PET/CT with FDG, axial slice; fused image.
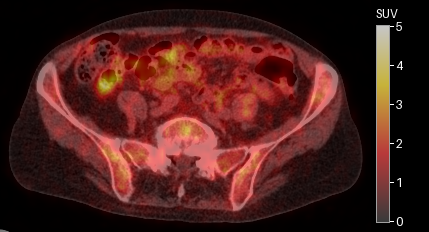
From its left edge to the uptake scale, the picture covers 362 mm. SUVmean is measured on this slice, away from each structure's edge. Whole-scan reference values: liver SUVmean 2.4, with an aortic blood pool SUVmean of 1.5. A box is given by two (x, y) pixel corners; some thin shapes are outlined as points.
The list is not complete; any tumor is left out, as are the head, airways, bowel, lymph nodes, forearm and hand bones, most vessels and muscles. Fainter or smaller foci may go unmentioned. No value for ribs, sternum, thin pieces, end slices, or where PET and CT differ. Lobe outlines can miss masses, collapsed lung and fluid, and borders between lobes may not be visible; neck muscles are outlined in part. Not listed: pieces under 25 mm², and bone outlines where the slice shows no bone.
Pelvis.
| Structure | Location | Uptake |
|---|---|---|
| left iliac artery | (218, 108)-(231, 119) | - |
| right iliac artery | (162, 94)-(178, 107) | - |
| left iliac vein | (202, 111)-(221, 127) | - |
| right iliac vein | (150, 106)-(169, 116) | - |
| left deep back muscles | (187, 183)-(224, 210) | SUVmean 0.7 |
| right deep back muscles | (138, 175)-(175, 207) | SUVmean 0.5 |
| left gluteus maximus | (256, 174)-(286, 196) | SUVmean 0.8 |
| right gluteus maximus | (84, 171)-(107, 191) | - |
| left gluteus medius | outline (335, 98) (340, 106) (337, 120) (323, 144) (305, 151) (271, 176) (259, 179) (265, 161) (276, 149) (311, 125) | SUVmean 0.9 |
| right gluteus medius | outline (39, 100) (98, 149) (106, 161) (106, 176) (48, 133) (39, 113) | SUVmean 1.0 |
| left psoas | (232, 94)-(257, 122) | SUVmean 1.9 |
| left iliacus | outline (310, 91) (308, 108) (303, 116) (278, 136) (259, 142) (258, 137) (300, 111) | - |
| right psoas | (118, 91)-(146, 119) | SUVmean 1.3 |
| right iliacus | (84, 118)-(98, 130) | - |
| left ilium | outline (319, 61) (327, 62) (336, 71) (333, 96) (318, 115) (282, 139) (264, 157) (256, 171) (251, 195) (239, 210) (234, 210) (229, 201) (234, 174) (251, 156) (249, 148) (284, 136) (306, 115) (314, 95) (315, 64) | SUVmean 1.8 |
| right ilium | outline (51, 59) (55, 62) (59, 96) (72, 115) (100, 136) (118, 139) (119, 153) (130, 171) (133, 190) (129, 201) (120, 201) (114, 193) (110, 166) (96, 143) (37, 92) (40, 68) | SUVmean 1.8 |
| sacrum | (119, 139)-(248, 176) | SUVmean 1.8 |
| vertebra | (156, 117)-(216, 142) and (160, 170)-(167, 175) and (199, 171)-(205, 176) and (177, 186)-(182, 196) | SUVmean 2.2 |